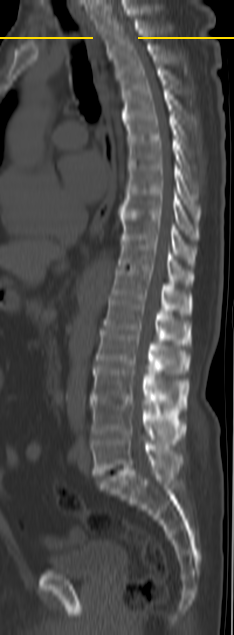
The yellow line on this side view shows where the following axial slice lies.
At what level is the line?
The line runs through the body of T2.
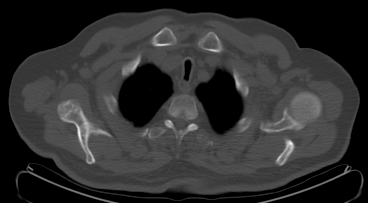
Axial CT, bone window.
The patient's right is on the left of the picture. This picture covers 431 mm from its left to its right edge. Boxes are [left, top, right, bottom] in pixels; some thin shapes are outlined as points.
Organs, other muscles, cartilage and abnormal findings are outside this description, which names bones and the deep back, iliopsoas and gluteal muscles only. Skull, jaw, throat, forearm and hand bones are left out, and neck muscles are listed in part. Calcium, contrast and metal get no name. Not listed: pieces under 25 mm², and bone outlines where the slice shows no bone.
T2 vertebra at [168, 95, 197, 119] and [174, 126, 196, 142]. Part of T3 at [148, 127, 164, 138] and [165, 120, 172, 127] and [188, 124, 195, 128]. Left 1st rib: [234, 71, 247, 96]. Left 2nd rib: [237, 118, 249, 132]. The right 1st rib is at [122, 55, 140, 77]. Right 2nd rib at [106, 96, 117, 113]. Left clavicle at [199, 32, 224, 52]. Right clavicle: [150, 28, 175, 46]. Left humerus at [287, 92, 321, 126]. The left scapula is at outline 285,108 292,120 302,127 286,134 295,148 282,164 278,164 276,159 285,146 284,136 280,132 263,130 261,123 279,120. Right scapula at outline 68,100 77,101 83,113 109,135 93,134 89,137 88,147 94,158 92,163 86,160 78,141 76,126 63,121 59,116 59,106. Left deep back muscles: [183, 133, 206, 156]. Right deep back muscles at [150, 130, 174, 154].